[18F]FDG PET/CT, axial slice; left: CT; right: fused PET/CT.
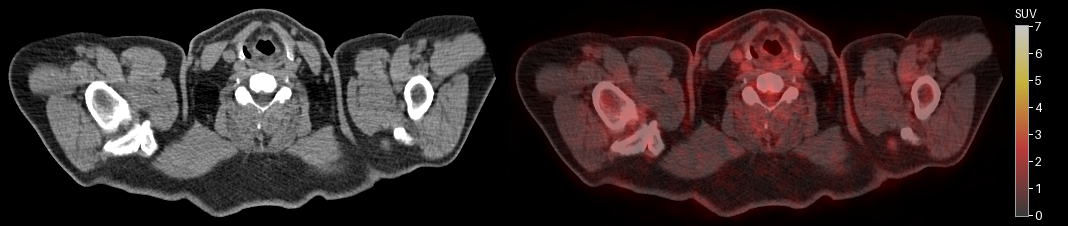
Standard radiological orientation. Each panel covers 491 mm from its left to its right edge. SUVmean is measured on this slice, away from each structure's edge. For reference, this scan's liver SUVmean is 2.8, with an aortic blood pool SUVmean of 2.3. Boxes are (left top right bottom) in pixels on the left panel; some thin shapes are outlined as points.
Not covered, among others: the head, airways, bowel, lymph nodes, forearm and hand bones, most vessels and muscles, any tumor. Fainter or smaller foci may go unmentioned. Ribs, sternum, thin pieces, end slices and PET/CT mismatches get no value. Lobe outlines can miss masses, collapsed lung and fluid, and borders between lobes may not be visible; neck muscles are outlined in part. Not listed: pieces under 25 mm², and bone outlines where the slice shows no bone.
Middle of the neck.
| Structure | Location | Uptake |
|---|---|---|
| right clavicle | (140 122 155 153) | mean SUV 1.0 |
| left humerus | (405 74 433 118) | mean SUV 1.3 |
| right humerus | (85 80 132 130) | mean SUV 1.4 |
| left scapula | (395 128 409 141) | - |
| right scapula | (105 118 140 153) | mean SUV 1.0 |
| cervical vertebrae (parts of two levels) | (249 72 274 91) and (235 88 254 103) and (272 88 290 100) | mean SUV 1.4 |